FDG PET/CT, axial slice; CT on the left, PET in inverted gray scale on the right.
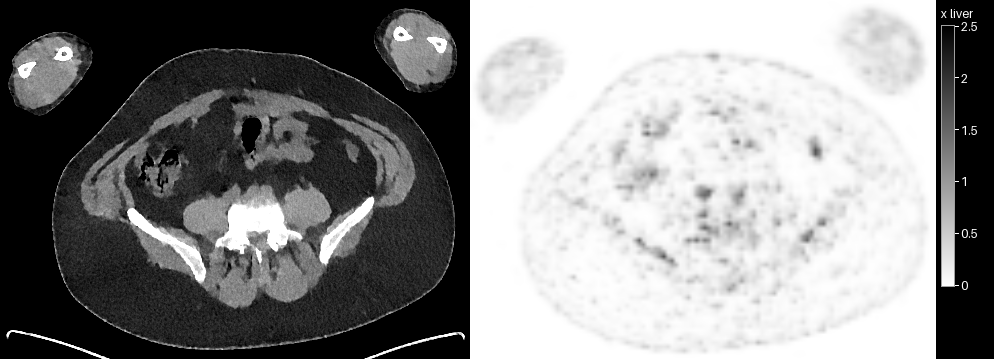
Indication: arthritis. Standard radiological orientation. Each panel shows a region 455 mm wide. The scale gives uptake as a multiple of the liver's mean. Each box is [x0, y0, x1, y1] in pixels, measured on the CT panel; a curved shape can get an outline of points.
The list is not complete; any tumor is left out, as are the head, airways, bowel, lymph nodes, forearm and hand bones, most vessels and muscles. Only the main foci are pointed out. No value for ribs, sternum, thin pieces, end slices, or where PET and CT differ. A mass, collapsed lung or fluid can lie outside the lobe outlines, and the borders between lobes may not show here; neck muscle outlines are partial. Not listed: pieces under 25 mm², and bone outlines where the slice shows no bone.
Lower abdomen, at the iliac crests.
On this slice:
Left iliac artery: [262, 184, 272, 191]
Right iliac artery: [229, 184, 240, 194]
Left iliac vein: [247, 186, 271, 194]
Right iliac vein: [222, 192, 237, 202]
Left paraspinal muscles: [267, 249, 318, 299]; about 0.2 x liver
Right paraspinal muscles: [209, 253, 257, 303]; about 0.2 x liver
Left gluteus medius: [336, 230, 361, 256]; about 0.3 x liver
Right gluteus medius: outline 135,230 171,247 188,266 188,273 179,273 153,259 136,239; about 0.2 x liver
Left psoas muscle: [284, 189, 328, 226]; about 0.2 x liver
Right psoas muscle: [184, 198, 228, 234]; about 0.2 x liver
Right iliacus muscle: [165, 229, 191, 242]
Left iliac bone: outline 372,194 373,207 342,235 327,264 323,265 319,261 323,237 344,222; about 0.6 x liver
Right iliac bone: outline 127,206 132,206 153,228 198,251 206,268 201,284 178,251 128,219; about 0.6 x liver
Vertebrae (parts of two levels): [217, 199, 301, 264] and [269, 243, 276, 248]; about 0.7 x liver